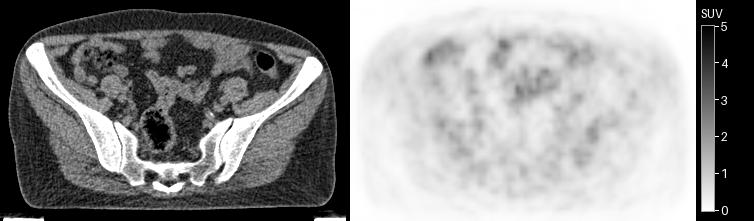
[18F]FDG PET/CT, axial slice; CT on the left, PET in inverted gray scale on the right.
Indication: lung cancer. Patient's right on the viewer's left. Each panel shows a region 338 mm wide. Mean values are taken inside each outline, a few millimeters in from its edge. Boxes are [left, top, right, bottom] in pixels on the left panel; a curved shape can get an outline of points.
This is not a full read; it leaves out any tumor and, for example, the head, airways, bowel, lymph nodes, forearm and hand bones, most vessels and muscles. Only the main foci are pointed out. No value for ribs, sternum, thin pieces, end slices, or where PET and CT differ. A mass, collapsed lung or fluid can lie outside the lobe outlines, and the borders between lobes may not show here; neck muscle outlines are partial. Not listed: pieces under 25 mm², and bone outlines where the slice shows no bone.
The slice passes through the pelvis.
Anatomy and uptake:
- Left iliac artery: [219, 95, 226, 103]
- Left iliac vein: [213, 103, 224, 111]
- Right iliac vein: [118, 92, 126, 102]
- Left gluteus maximus: [232, 146, 292, 186]; SUVmean 0.5
- Right gluteus maximus: outline 48,135 57,138 73,155 102,174 117,178 127,187 126,193 102,191 73,179 48,145; SUVmean 0.6
- Left gluteus medius: outline 318,84 323,96 309,122 295,136 255,159 247,159 248,147 262,127 294,107; SUVmean 0.6
- Right gluteus medius: outline 25,81 34,84 47,100 60,107 86,132 94,147 90,154 81,154 71,148 45,125 31,106 25,92; SUVmean 0.6
- Right gluteus minimus: [33, 75, 69, 109]
- Left iliopsoas: outline 296,67 297,77 291,88 271,105 251,114 241,114 238,104 225,99 222,94 225,81 241,78 246,83 243,100 247,100 259,90 277,89; SUVmean 0.8
- Right iliopsoas: [55, 67, 121, 111]; SUVmean 0.8
- Left ilium: outline 307,57 317,58 321,64 320,74 298,96 261,121 234,173 218,182 224,169 219,149 233,120 254,115 280,100 296,82; SUVmean 1.2
- Right ilium: outline 35,43 43,44 47,62 64,89 111,121 120,143 117,171 102,165 79,113 44,82 28,60 27,49; SUVmean 1.2
- Sacrum: outline 222,121 226,121 227,126 218,141 220,163 215,171 206,175 201,185 193,183 190,180 192,174 184,171 177,175 183,183 181,188 167,193 153,186 159,177 154,169 145,168 143,183 137,185 132,185 119,171 122,141 116,124 121,124 134,135 137,140 135,156 139,160 178,164 197,163 202,157 199,143; SUVmean 1.0